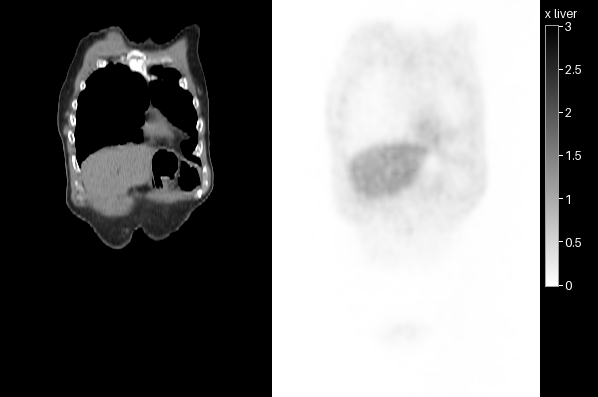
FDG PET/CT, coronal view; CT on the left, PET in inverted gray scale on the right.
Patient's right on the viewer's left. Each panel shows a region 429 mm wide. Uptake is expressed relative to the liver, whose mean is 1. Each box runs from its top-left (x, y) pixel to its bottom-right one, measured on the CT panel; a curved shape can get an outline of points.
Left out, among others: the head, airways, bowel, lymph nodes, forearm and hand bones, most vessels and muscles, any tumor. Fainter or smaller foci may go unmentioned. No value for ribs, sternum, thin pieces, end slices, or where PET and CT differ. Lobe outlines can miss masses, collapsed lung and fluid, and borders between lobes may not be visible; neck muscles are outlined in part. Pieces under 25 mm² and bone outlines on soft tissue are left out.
The plane lies in the front part of the trunk.
Liver (83, 147) to (156, 205): here 0.9 times the whole liver's mean. The right lower lobe is at (78, 156) to (84, 165). Right middle lobe, (75, 106) to (145, 155), mean uptake 0.1 times the liver's. The left upper lobe is at (150, 72) to (196, 158) and (195, 159) to (197, 162), mean uptake 0.1 times the liver's. Right upper lobe (78, 66) to (148, 115): mean uptake 0.1 times the liver's. Stomach, (151, 150) to (180, 187), mean uptake 0.3 times the liver's. Right ventricle at (146, 116) to (170, 137). Sternum: (127, 50) to (146, 77). Right ribs: (97, 59) to (100, 65) and (81, 81) to (85, 90) and (72, 100) to (76, 108) and (70, 116) to (75, 124) and (69, 131) to (74, 143) and (72, 156) to (79, 171). Left ribs at (193, 100) to (197, 105) and (196, 122) to (201, 130) and (198, 144) to (201, 152).